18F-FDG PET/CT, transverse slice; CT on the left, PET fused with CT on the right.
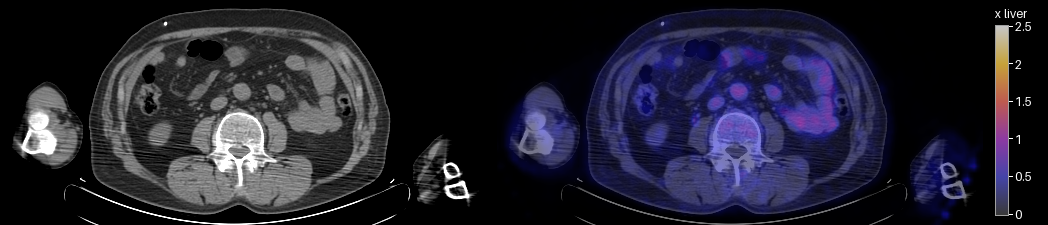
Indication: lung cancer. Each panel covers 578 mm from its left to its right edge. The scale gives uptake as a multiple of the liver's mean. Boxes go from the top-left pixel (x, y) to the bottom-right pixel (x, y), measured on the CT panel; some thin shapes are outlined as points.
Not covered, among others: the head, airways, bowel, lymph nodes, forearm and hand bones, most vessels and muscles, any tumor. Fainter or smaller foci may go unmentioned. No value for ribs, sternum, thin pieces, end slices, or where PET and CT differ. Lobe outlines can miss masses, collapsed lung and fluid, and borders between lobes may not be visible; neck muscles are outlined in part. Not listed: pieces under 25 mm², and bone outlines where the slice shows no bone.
The slice passes through the abdomen.
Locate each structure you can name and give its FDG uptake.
On this slice:
Right kidney: (149, 122) to (171, 145)
Aorta: (234, 83) to (251, 100); mean uptake 0.8 times the liver's
Inferior vena cava: (211, 96) to (226, 109)
Left deep back muscles: (246, 164) to (306, 202); mean uptake 0.3 times the liver's
Right deep back muscles: (171, 165) to (234, 202); mean uptake 0.2 times the liver's
Left psoas: (264, 114) to (285, 152); mean uptake 0.2 times the liver's
Right psoas: (193, 119) to (211, 151); mean uptake 0.2 times the liver's
Vertebrae (parts of two levels): (209, 113) to (275, 184) and (224, 161) to (231, 168); mean uptake 0.5 times the liver's